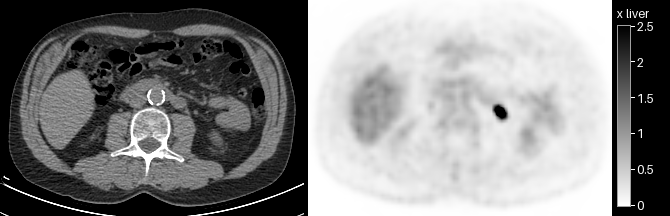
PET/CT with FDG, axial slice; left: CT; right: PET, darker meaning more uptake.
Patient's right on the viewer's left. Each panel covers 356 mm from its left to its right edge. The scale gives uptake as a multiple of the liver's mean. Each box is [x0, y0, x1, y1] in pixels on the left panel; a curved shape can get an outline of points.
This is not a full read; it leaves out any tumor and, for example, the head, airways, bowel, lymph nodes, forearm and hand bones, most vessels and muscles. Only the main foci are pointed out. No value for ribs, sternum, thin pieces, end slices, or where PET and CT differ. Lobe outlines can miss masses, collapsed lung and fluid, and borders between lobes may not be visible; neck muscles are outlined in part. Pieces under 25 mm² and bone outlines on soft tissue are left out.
Abdomen.
On this slice:
- Left kidney: [209, 131, 221, 145]
- Liver: [39, 70, 93, 149]; mean uptake on this slice 1.0 times the whole liver's mean
- Aorta: [148, 90, 165, 104]; mean uptake 0.8 times the liver's
- Inferior vena cava: [130, 95, 145, 107]
- Left deep back muscles: [151, 161, 205, 190]; mean uptake 0.3 times the liver's
- Right deep back muscles: [86, 158, 143, 188]; mean uptake 0.3 times the liver's
- Left psoas: [172, 115, 192, 153]; mean uptake 0.2 times the liver's
- Right psoas: [106, 114, 128, 147]; mean uptake 0.3 times the liver's
- Vertebra: outline 145,109 155,109 166,115 169,122 166,147 183,159 179,161 171,157 154,156 146,173 146,162 141,155 111,155 130,144 133,117; mean uptake 0.5 times the liver's
There is also increased uptake at [186, 105, 198, 118] (peak above 2.5 times the liver's mean, the top of the scale), outside the named organs.